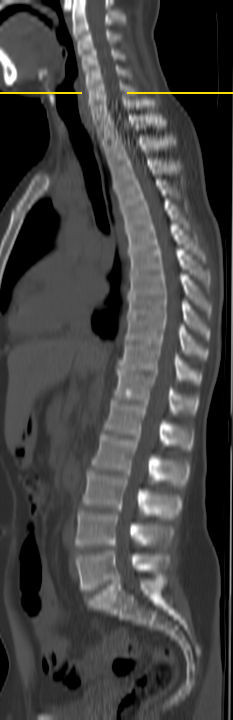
Sagittal CT along the spine; the yellow line, broken over the vertebra, marks the level of the next picture.
The line runs through the body of C6.
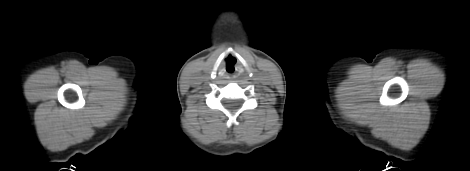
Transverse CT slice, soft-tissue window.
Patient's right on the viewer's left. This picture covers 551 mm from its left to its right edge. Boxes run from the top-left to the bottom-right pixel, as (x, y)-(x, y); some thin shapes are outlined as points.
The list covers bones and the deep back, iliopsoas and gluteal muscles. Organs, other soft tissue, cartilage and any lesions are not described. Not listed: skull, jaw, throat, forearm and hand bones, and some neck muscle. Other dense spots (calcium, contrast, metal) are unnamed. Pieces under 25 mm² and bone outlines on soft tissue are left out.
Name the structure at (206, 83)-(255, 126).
C6.
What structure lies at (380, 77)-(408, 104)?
Left humerus.
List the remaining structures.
Right paraspinal muscles (part): (205, 119)-(220, 132)
Left paraspinal muscles (part): (242, 118)-(251, 129)
Right humerus: (58, 83)-(84, 108)